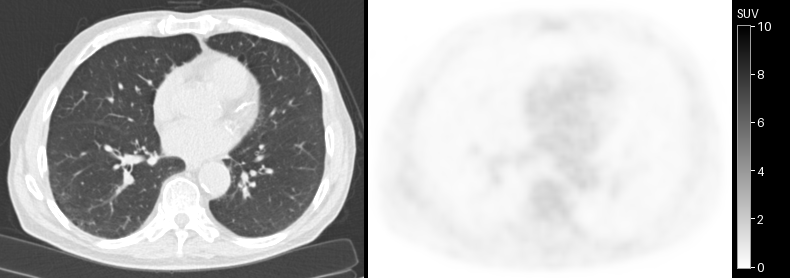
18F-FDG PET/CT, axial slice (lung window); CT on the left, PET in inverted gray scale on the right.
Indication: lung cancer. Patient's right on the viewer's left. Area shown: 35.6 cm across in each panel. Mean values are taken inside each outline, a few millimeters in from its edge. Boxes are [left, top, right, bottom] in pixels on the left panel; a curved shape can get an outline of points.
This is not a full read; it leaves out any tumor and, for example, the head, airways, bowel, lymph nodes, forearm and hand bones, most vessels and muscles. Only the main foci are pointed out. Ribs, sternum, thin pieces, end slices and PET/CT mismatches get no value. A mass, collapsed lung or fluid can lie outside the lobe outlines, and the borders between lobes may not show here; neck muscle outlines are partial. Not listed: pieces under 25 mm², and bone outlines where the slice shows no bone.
Chest.
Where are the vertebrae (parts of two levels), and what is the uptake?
At [149, 178, 213, 240] and [176, 230, 187, 248]; SUVmean 1.5.
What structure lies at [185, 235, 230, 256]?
Left deep back muscles, SUVmean 0.7.
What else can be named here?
Sternum: [167, 17, 206, 32]
Left lower lobe: [210, 115, 324, 237]; SUVmean 0.3
Right middle lobe: [50, 36, 193, 131]; SUVmean 0.2
Right upper lobe: [163, 33, 201, 57]
Right deep back muscles: [137, 235, 175, 254]; SUVmean 0.6
Left upper lobe: [205, 32, 321, 143]; SUVmean 0.2
Aorta: [173, 89, 207, 116] and [199, 163, 229, 196]; SUVmean 1.4
Right atrium: [151, 70, 181, 119]; SUVmean 1.1
Left ribs: [269, 29, 286, 40] and [310, 60, 327, 91] and [325, 127, 333, 156] and [313, 180, 327, 209] and [199, 210, 219, 236] and [232, 234, 284, 246]
Right scapula: [26, 176, 42, 198]
Right ribs: [76, 41, 96, 63] and [43, 89, 56, 120] and [39, 147, 45, 177] and [48, 201, 69, 228] and outline 160,207 163,219 146,237 127,245 100,245 102,241 130,237 145,229 155,219
Right ventricle: [202, 57, 249, 97]; SUVmean 1.1
Left atrium: [162, 123, 230, 160]; SUVmean 1.3
Right lower lobe: [46, 123, 184, 239]; SUVmean 0.4